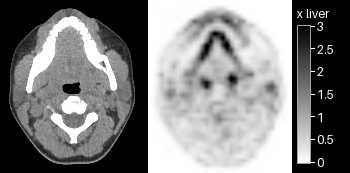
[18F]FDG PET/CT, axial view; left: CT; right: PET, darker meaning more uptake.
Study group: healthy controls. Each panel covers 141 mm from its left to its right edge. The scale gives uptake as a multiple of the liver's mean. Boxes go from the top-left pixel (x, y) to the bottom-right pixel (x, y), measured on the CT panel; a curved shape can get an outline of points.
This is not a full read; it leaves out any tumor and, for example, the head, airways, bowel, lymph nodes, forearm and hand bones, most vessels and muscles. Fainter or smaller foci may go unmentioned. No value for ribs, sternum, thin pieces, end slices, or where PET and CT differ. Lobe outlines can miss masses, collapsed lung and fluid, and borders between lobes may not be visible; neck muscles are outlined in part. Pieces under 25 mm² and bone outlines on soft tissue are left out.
Level of the upper cervical spine.
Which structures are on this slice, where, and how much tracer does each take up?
Cervical vertebrae (parts of two levels): (67, 96) to (81, 112) and (62, 101) to (67, 112) and (81, 102) to (86, 112) and outline (90, 113) (96, 116) (95, 120) (82, 129) (76, 135) (76, 141) (72, 143) (70, 135) (51, 118) (53, 115) (60, 115) (61, 121) (67, 127) (78, 129) (85, 123) (85, 119)
A focus of increased uptake lies at the level of the upper neck, left of the midline, in front of the spine, at (77, 72) to (92, 89); peak over 3 x liver, where the scale ends. A focus of increased uptake lies at the level of the upper neck, over 4 cm in front of the spine, near the midline, at (48, 30) to (88, 65); peak over 3 x liver, where the scale ends. Focal uptake at the level of the upper neck, right of the midline, in front of the spine, at (51, 76) to (64, 89): peak uptake 2.9 times the liver's mean. Focal uptake at the level of the upper neck, over 4 cm in front of the spine, near the midline, at (45, 14) to (91, 29): peak uptake 2.4 times the liver's mean. There is a focus of increased uptake at the level of the upper neck, far left of the midline (peak uptake 2.0 times the liver's mean), at (118, 83) to (127, 92). Focal uptake at the level of the upper neck, left of the midline, in front of the spine, at (96, 73) to (104, 75): peak uptake 1.7 times the liver's mean.